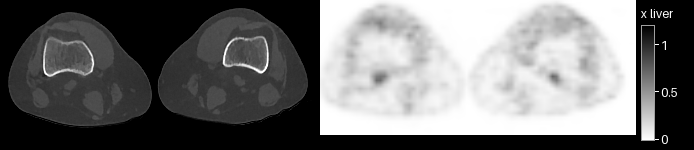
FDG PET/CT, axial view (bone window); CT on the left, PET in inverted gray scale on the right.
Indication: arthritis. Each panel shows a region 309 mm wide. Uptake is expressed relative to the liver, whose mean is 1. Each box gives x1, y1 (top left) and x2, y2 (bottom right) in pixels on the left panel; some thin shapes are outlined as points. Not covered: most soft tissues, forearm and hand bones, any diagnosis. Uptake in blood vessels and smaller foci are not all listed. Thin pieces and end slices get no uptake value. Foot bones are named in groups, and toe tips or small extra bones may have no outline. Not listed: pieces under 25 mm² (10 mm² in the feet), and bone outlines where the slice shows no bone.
Knee region.
| Structure | Location | Uptake |
|---|---|---|
| left femur | x1=221 y1=34 x2=269 y2=73 | mean uptake 0.1 times the liver's |
| right femur | x1=41 y1=35 x2=96 y2=76 | mean uptake 0.1 times the liver's |